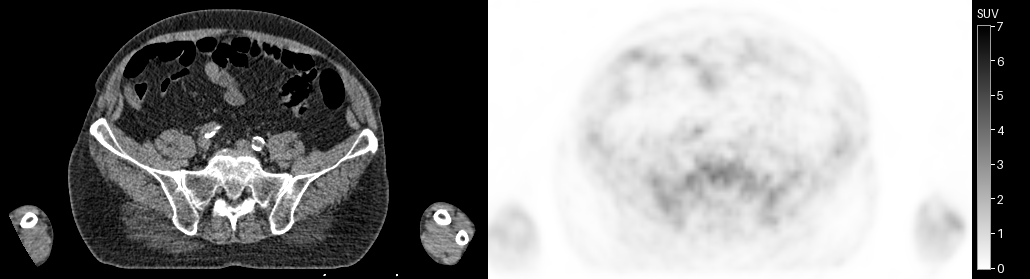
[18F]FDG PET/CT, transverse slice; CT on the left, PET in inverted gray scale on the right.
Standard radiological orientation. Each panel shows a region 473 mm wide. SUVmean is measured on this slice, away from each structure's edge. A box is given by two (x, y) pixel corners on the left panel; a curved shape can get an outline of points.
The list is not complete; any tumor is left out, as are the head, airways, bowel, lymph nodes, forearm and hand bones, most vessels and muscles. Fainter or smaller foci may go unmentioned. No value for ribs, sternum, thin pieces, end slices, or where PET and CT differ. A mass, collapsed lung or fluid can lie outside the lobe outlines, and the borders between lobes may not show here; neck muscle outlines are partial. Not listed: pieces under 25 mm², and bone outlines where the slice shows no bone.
Pelvis.
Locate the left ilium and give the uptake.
Outline (364, 128) (374, 133) (377, 149) (341, 161) (311, 180) (293, 209) (290, 228) (281, 234) (273, 234) (270, 215) (290, 176) (318, 172) (335, 164) (350, 151); SUVmean about 1.6.
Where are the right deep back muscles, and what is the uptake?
At (201, 215)-(229, 241); SUVmean about 0.8.
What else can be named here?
Sacrum: (181, 153)-(289, 229); SUVmean about 2.3
Left gluteus maximus: (296, 216)-(332, 240); SUVmean about 0.5
Right gluteus maximus: (119, 204)-(177, 248); SUVmean about 0.5
Right iliac artery: (199, 122)-(218, 137)
Right gluteus medius: outline (93, 145) (103, 148) (158, 188) (166, 198) (167, 208) (161, 212) (144, 208) (108, 180) (94, 161); SUVmean about 0.9
Right iliopsoas: (114, 130)-(193, 169); SUVmean about 0.9
Left deep back muscles: (239, 213)-(266, 241); SUVmean about 0.8
Right iliac vein: (198, 138)-(209, 149)
Left iliac vein: (236, 139)-(253, 155)
Left gluteus medius: (299, 155)-(369, 215); SUVmean about 0.8
Left iliopsoas: (268, 133)-(357, 172); SUVmean about 0.8
Left iliac artery: (251, 136)-(264, 151)
Right ilium: outline (99, 118) (106, 121) (113, 137) (128, 155) (159, 170) (180, 172) (180, 184) (198, 215) (195, 234) (185, 234) (173, 223) (173, 207) (160, 181) (133, 161) (110, 151) (91, 134) (90, 127); SUVmean about 1.7